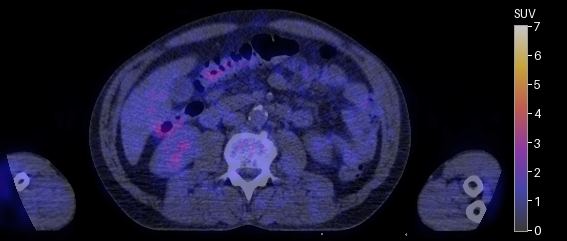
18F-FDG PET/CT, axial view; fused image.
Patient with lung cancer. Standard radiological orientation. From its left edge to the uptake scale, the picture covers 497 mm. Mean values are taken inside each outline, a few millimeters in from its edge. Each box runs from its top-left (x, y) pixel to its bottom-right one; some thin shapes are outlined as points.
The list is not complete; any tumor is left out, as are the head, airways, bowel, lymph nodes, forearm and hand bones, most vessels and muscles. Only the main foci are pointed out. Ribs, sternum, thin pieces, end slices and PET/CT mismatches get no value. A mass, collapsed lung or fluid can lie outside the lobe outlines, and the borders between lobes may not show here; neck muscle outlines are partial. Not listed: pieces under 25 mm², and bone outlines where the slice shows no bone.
Abdomen.
On this slice:
- Gallbladder: (169, 78) to (193, 101); SUVmean 1.0, below the liver
- Left kidney: (303, 133) to (330, 161)
- Right kidney: (149, 128) to (197, 175); SUVmean 1.7, above the liver
- Liver: (121, 56) to (196, 163); SUVmean 1.3
- Pancreas: (218, 95) to (250, 109)
- Aorta: (248, 105) to (267, 124); SUVmean 1.0, below the liver
- Inferior vena cava: (223, 112) to (245, 124)
- Left deep back muscles: (254, 185) to (330, 221); SUVmean 0.7
- Right deep back muscles: (167, 185) to (243, 221); SUVmean 0.7
- Left psoas: (280, 132) to (305, 174); SUVmean 0.8
- Right psoas: (194, 132) to (222, 171); SUVmean 0.6
- Vertebra: (221, 133) to (276, 200); SUVmean 1.4